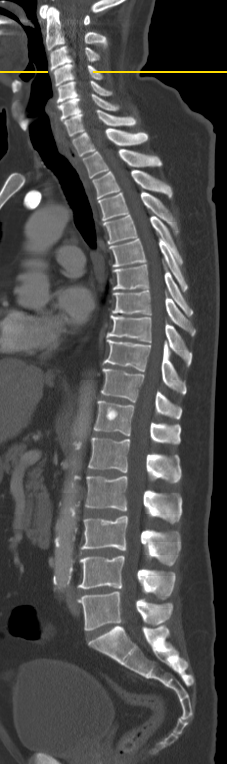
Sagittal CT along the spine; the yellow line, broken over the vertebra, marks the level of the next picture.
Level: C4.
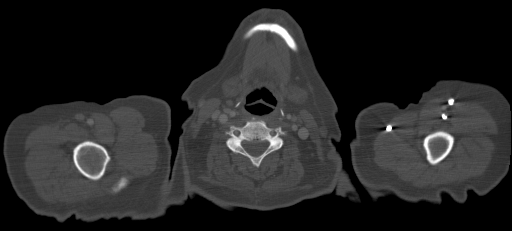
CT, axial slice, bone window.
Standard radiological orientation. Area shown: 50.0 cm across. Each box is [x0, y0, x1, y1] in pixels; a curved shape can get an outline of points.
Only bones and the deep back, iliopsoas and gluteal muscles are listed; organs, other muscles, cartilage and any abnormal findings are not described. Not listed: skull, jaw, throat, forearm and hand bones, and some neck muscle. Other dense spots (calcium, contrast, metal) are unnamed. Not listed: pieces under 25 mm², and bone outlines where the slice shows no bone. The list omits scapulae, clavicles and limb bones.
On this slice:
- C4 vertebra: [226, 121, 283, 165]